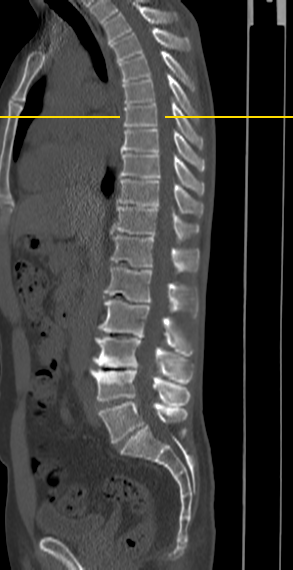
The yellow line on this side view shows where the following axial slice lies.
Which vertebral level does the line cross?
The slice is at T7.
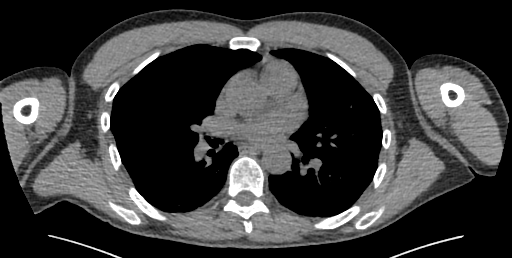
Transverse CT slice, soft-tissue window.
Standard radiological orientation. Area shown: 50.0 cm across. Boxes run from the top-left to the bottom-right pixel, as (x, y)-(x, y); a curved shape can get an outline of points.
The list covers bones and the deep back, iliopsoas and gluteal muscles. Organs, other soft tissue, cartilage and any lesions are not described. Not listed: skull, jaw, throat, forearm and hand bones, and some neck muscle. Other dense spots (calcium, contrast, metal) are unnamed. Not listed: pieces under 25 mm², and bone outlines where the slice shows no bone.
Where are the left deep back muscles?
At (254, 214)-(293, 235).
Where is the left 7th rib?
At (315, 206)-(357, 228).
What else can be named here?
Right 3rd rib: (134, 54)-(157, 73)
Left 3rd rib: (328, 54)-(354, 76)
Right 4th rib: (106, 83)-(117, 101)
T7 vertebra: (229, 157)-(262, 196) and (224, 202)-(268, 218)
Right humerus: (14, 98)-(38, 123)
Right 5th rib: (101, 112)-(108, 131)
Right 7th rib: outline (131, 189) (134, 189) (165, 219) (154, 218) (146, 213) (132, 198)
Right scapula: (111, 204)-(139, 223)
Part of T6: (244, 222)-(251, 231)
Right deep back muscles: (200, 214)-(242, 233)
Left 6th rib: (374, 165)-(385, 187)
Left 5th rib: (383, 129)-(390, 147)
Left humerus: (440, 83)-(464, 106)
Right 6th rib: (109, 146)-(120, 168)
Left scapula: (356, 210)-(381, 228)
Left 4th rib: (374, 94)-(385, 113)
Sternum: (230, 37)-(259, 50)